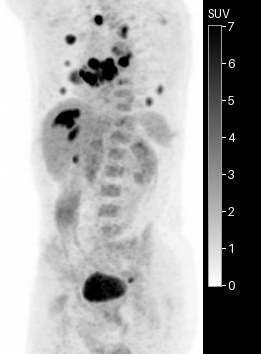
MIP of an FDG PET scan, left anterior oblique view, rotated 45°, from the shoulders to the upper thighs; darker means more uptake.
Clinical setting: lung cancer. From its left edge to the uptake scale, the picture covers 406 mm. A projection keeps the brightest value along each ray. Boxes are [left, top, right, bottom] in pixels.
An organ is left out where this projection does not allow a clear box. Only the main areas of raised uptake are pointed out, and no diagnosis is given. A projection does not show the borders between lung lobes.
Liver, [38, 99, 122, 183], projected value about SUV 2.5. Spleen [133, 110, 172, 150]: projected value about SUV 1.9. Left kidney, [126, 137, 161, 192], peak SUV 4.7 in this picture. The right kidney is at [76, 134, 108, 194], peak SUV 4.1 in this picture. The urinary bladder is at [80, 271, 128, 306], peak above SUV 7, the top of the scale.
An area of increased uptake lies in the lower chest or upper abdomen, right of the midline, covering [52, 107, 81, 131]; peak above SUV 7, the top of the scale. Increased uptake in the chest, right of the midline covers [82, 56, 120, 88] (peak above SUV 7, the top of the scale). Focal uptake in the lower neck or upper chest, near the midline, at [91, 14, 105, 26]: peak above SUV 7, the top of the scale. A focus of increased uptake lies in the chest, left of the midline, at [116, 46, 133, 67]; peak above SUV 7, the top of the scale. A focus of increased uptake lies in the lower chest or upper abdomen, right of the midline, at [66, 125, 80, 141]; peak above SUV 7, the top of the scale. There is a focus of increased uptake in the left lung field, in or next to the left upper lobe (peak above SUV 7, the top of the scale), at [116, 25, 129, 39].